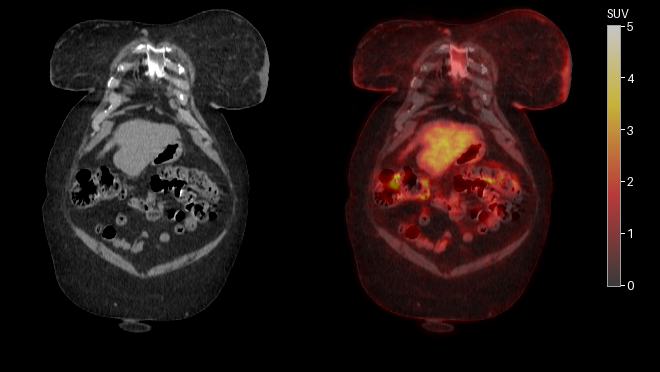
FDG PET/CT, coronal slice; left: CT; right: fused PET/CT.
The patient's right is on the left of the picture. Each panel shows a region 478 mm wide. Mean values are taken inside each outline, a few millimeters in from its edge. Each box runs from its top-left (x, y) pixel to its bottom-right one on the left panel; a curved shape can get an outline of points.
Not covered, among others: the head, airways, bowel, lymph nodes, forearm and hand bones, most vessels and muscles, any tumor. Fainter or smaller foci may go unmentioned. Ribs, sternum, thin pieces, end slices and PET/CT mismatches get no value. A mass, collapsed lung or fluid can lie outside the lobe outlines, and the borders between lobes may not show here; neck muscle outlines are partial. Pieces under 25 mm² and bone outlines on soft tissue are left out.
The plane lies in the front part of the trunk.
Liver, (101, 119) to (179, 176), SUVmean about 2.7. Stomach, (151, 140) to (181, 166), SUVmean about 1.4. The sternum is at (146, 46) to (165, 78).